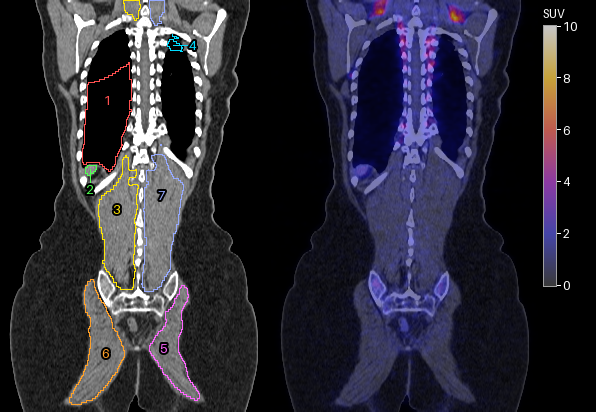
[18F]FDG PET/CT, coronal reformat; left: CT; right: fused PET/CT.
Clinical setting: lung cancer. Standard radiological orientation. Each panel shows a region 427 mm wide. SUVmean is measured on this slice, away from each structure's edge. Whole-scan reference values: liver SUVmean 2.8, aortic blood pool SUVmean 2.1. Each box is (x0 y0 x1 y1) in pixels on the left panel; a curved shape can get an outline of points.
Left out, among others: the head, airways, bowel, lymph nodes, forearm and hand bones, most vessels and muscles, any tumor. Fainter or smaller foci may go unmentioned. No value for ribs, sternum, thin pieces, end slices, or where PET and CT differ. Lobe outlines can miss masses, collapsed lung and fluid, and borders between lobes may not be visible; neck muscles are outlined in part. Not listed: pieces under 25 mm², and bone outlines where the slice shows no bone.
The plane lies in the back part of the trunk.
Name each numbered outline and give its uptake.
1: lower lobe of the right lung, mean SUV 0.7, well below the liver
2: liver
3: right paraspinal muscles, mean SUV 0.8
4: upper lobe of the left lung
5: left gluteus maximus, mean SUV 0.7
6: right gluteus maximus, mean SUV 0.7
7: left paraspinal muscles, mean SUV 0.8
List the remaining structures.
Lower lobe of the left lung: (160 51 194 160); mean SUV 0.8, well below the liver
Upper lobe of the right lung: (87 30 129 83); mean SUV 0.6, well below the liver
Left iliac bone: (163 272 176 301); mean SUV 2.1
Right iliac bone: (97 270 114 304); mean SUV 2.2
Sacrum: (111 281 164 315); mean SUV 1.5
Left scapula: outline 219,9 225,11 225,16 208,43 205,60 206,74 204,68 206,41 193,34 195,32 201,37 210,34; mean SUV 1.1
Right scapula: outline 74,13 77,13 82,21 90,21 93,19 90,25 84,25 79,30 77,37 78,66 76,70 77,26 74,20; mean SUV 1.2
Vertebrae (parts of 18 levels): (143 0 147 1) and (140 6 148 14) and (122 15 131 21) and (136 17 150 27) and (148 26 161 38) and (130 28 142 36) and (134 37 140 48) and (148 39 157 50) and (149 49 155 61) and (136 52 139 61) and (149 66 154 74) and (137 67 139 74) and (149 79 153 89) and (137 82 139 89) and (150 94 154 104) and (137 96 139 104) and (135 109 139 123) and (149 109 156 126) and (132 124 159 145) and (130 146 150 164) and (151 148 155 153) and (132 161 134 168) and (150 163 153 169) and (138 170 143 181) and (139 189 142 201) and (136 210 142 226) and (137 228 141 244) and (137 247 141 254) and (135 258 139 265); mean SUV 1.8
Right ribs: (105 17 122 29) and (126 28 130 33) and (91 41 98 50) and (129 41 132 46) and (130 52 134 59) and (85 58 90 66) and (131 66 135 72) and (81 71 86 80) and (132 79 135 87) and (80 82 84 91) and (132 92 135 100) and (81 96 86 104) and (131 107 134 115) and (80 112 84 121) and (127 124 131 130) and (77 129 81 138) and (123 142 128 149) and (76 152 80 160) and outline 115,172 114,177 110,180 109,183 105,184 103,188 93,194 94,189 98,187 101,182 103,182 108,176 114,174 and (80 178 84 186)
Left ribs: (163 26 173 33) and (179 34 190 42) and (158 39 165 46) and (188 49 195 57) and (157 52 164 57) and (191 62 198 68) and (155 64 161 72) and (194 77 201 85) and (155 79 160 85) and (196 94 201 102) and (155 94 159 102) and (155 107 161 115) and (195 110 200 119) and (158 124 166 134) and (195 127 200 136) and (194 148 199 156) and (163 148 178 162) and (183 167 192 179)
There is a focus of increased uptake in the lower neck or upper chest, left of the midline (SUV up to 8.6 here), at (178 7 192 21). Focal uptake in the lower neck, right of the midline, at (102 0 115 14): SUV up to 7.1 here. A focus of increased uptake lies in the lower neck or upper chest, right of the midline, next to the spine and a right rib, at (127 22 131 27); SUV up to 4.6 here. A focus of increased uptake lies in the chest, left of the midline, next to the spine and a left rib, at (155 37 161 42); SUV up to 4.6 here. Uptake next to a vertebra can come from degenerative change or muscle, though infection, inflammation or a tumor can look alike.